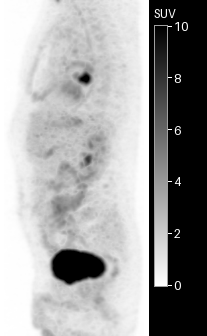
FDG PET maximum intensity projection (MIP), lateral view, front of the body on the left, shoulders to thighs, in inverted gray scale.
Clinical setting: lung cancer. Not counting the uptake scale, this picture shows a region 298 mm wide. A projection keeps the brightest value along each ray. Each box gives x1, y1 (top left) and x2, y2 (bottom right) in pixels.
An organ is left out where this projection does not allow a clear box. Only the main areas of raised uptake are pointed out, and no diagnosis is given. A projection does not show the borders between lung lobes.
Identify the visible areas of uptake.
The heart is at x1=33 y1=65 x2=91 y2=116, peak SUV 4.9 in this picture. Urinary bladder x1=48 y1=248 x2=106 y2=288: peak above SUV 10, the top of the scale. Kidney region, x1=69 y1=125 x2=111 y2=198, peak SUV 7.8 in this picture.
Increased uptake at the level of the chest covers x1=64 y1=55 x2=96 y2=87 (peak above SUV 10, the top of the scale). A focus of increased uptake lies at the level of the chest, at x1=70 y1=38 x2=78 y2=57; peak SUV 3.6 in this picture. Focal uptake at the level of the chest, at x1=36 y1=80 x2=59 y2=101: peak SUV 3.4 in this picture. Focal uptake at the level of the chest, at x1=31 y1=92 x2=37 y2=101: peak SUV 3.2 in this picture.
Further areas of uptake project over the abdomen or pelvis at x1=50 y1=191 x2=84 y2=227 and x1=59 y1=163 x2=70 y2=171; highest among them: peak SUV 5.7 in this picture.